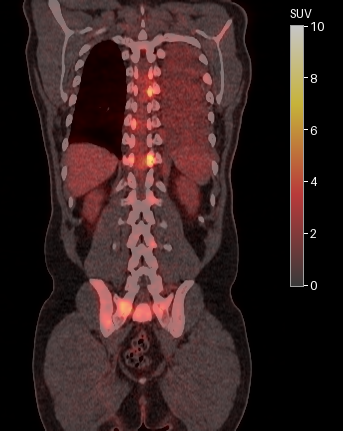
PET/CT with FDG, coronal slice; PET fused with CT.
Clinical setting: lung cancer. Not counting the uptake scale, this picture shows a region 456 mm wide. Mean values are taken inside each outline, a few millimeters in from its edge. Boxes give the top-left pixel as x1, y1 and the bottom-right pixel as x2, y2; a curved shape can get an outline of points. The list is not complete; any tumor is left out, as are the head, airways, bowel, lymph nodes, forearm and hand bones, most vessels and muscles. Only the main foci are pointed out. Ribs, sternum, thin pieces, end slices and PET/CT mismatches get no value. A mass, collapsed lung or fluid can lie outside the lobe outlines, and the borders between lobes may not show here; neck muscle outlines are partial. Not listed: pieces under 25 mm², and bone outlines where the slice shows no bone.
The plane lies in the back part of the trunk.
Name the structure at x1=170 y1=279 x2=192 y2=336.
Left ilium, SUVmean 1.8.
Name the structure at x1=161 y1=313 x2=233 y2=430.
Left gluteus maximus, SUVmean 0.5.
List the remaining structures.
Vertebrae (parts of 17 levels): x1=141 y1=7 x2=142 y2=14 and x1=142 y1=21 x2=144 y2=27 and x1=138 y1=30 x2=145 y2=38 and x1=124 y1=34 x2=161 y2=53 and x1=146 y1=51 x2=155 y2=61 and x1=129 y1=52 x2=138 y2=63 and x1=134 y1=67 x2=136 y2=78 and x1=148 y1=67 x2=151 y2=78 and x1=133 y1=86 x2=136 y2=95 and x1=148 y1=86 x2=150 y2=95 and x1=132 y1=103 x2=135 y2=111 and x1=148 y1=103 x2=150 y2=111 and x1=131 y1=120 x2=134 y2=128 and x1=146 y1=120 x2=150 y2=128 and x1=129 y1=135 x2=133 y2=147 and x1=146 y1=135 x2=151 y2=145 and x1=148 y1=152 x2=152 y2=166 and x1=128 y1=154 x2=132 y2=166 and x1=145 y1=169 x2=153 y2=186 and x1=127 y1=172 x2=134 y2=186 and outline 148,189 155,199 161,199 161,205 157,205 154,201 150,203 147,220 143,216 141,209 133,220 131,204 124,203 121,205 120,201 121,199 126,199 131,191 133,191 136,201 144,201 148,194 and x1=127 y1=212 x2=154 y2=244 and x1=117 y1=217 x2=122 y2=224 and x1=161 y1=221 x2=165 y2=226 and x1=126 y1=234 x2=155 y2=265 and x1=164 y1=244 x2=170 y2=250 and outline 153,257 156,260 154,284 151,284 149,274 142,273 137,275 133,286 131,272 128,269 129,259 131,269 135,272 141,266 145,266 150,270 153,267 and x1=148 y1=275 x2=161 y2=293 and x1=125 y1=277 x2=138 y2=293; SUVmean 1.6 away from the foci
Right ribs: x1=113 y1=36 x2=123 y2=42 and x1=79 y1=45 x2=89 y2=55 and x1=122 y1=51 x2=128 y2=59 and x1=76 y1=60 x2=82 y2=68 and x1=126 y1=66 x2=132 y2=76 and x1=73 y1=77 x2=79 y2=87 and x1=127 y1=81 x2=133 y2=93 and x1=69 y1=96 x2=75 y2=106 and x1=126 y1=97 x2=132 y2=110 and x1=66 y1=114 x2=70 y2=126 and x1=124 y1=114 x2=130 y2=125 and x1=122 y1=133 x2=128 y2=143 and x1=62 y1=139 x2=67 y2=149 and x1=123 y1=156 x2=127 y2=164 and x1=61 y1=167 x2=65 y2=179 and x1=117 y1=180 x2=125 y2=190 and x1=69 y1=197 x2=72 y2=205
Left deep back muscles: x1=157 y1=249 x2=180 y2=280 and x1=146 y1=9 x2=164 y2=38 and x1=156 y1=227 x2=167 y2=243; SUVmean 0.8
Liver: x1=67 y1=144 x2=117 y2=196; SUVmean 2.2
Right upper lobe: x1=85 y1=41 x2=115 y2=63
Right scapula: outline 49,0 58,2 62,20 70,30 75,32 76,28 81,30 85,26 92,28 81,35 80,33 78,35 73,33 66,41 63,54 64,72 61,81 62,91 66,94 65,100 60,95 62,49 65,34 52,14; SUVmean 0.7
Left scapula: outline 226,21 230,21 230,23 218,41 222,62 222,93 218,102 216,96 220,91 221,81 217,45 212,38 206,38 198,32 203,32 207,36 216,36 224,27
Left gluteus medius: x1=184 y1=285 x2=203 y2=323; SUVmean 0.5
Left kidney: x1=176 y1=176 x2=197 y2=211
Right kidney: x1=83 y1=189 x2=101 y2=218
Right ilium: x1=89 y1=279 x2=114 y2=336; SUVmean 2.6
Right lower lobe: x1=69 y1=47 x2=125 y2=156; SUVmean 0.7
Left ribs: x1=163 y1=34 x2=199 y2=48 and x1=156 y1=49 x2=163 y2=57 and x1=200 y1=54 x2=206 y2=65 and x1=153 y1=66 x2=159 y2=76 and x1=203 y1=73 x2=210 y2=83 and x1=152 y1=81 x2=158 y2=95 and x1=206 y1=92 x2=213 y2=102 and x1=151 y1=97 x2=158 y2=111 and x1=208 y1=112 x2=213 y2=123 and x1=151 y1=114 x2=159 y2=126 and x1=209 y1=135 x2=214 y2=145 and x1=153 y1=135 x2=161 y2=143 and x1=154 y1=154 x2=160 y2=162 and x1=212 y1=161 x2=216 y2=173 and x1=156 y1=182 x2=164 y2=190 and x1=211 y1=195 x2=213 y2=205 and x1=198 y1=216 x2=202 y2=220
Right gluteus maximus: x1=47 y1=313 x2=125 y2=430; SUVmean 0.6
Right gluteus medius: x1=78 y1=281 x2=99 y2=323; SUVmean 0.5
Spleen: x1=172 y1=146 x2=211 y2=185; SUVmean 2.0
Sacrum: x1=153 y1=294 x2=172 y2=329 and x1=112 y1=294 x2=132 y2=329 and x1=132 y1=304 x2=150 y2=321; SUVmean 3.3
Right deep back muscles: x1=120 y1=9 x2=139 y2=38 and x1=112 y1=255 x2=123 y2=282; SUVmean 0.9
A focus of increased uptake lies at the edge of the spine, at x1=139 y1=154 x2=154 y2=166; peak SUV 6.7 in this picture. There is a focus of increased uptake at the edge of the spine (peak SUV 4.6 in this picture), at x1=129 y1=157 x2=133 y2=162. At the edge of a vertebra, degenerative change or muscle can take up FDG; infection, inflammation or a tumor can look the same.